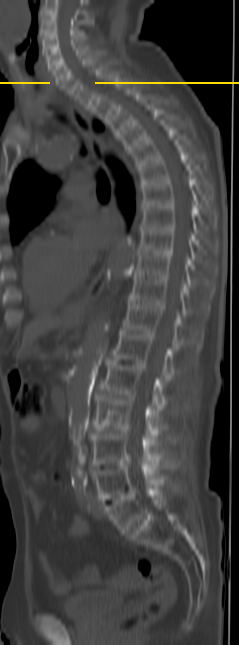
The yellow line on this side view shows where the following axial slice lies.
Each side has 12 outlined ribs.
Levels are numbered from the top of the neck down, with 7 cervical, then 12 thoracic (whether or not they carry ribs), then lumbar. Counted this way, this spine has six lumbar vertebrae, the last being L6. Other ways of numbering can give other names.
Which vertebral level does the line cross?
The line runs through the body of C7.
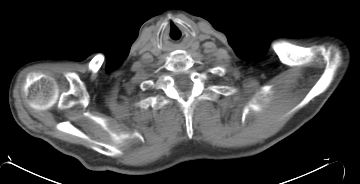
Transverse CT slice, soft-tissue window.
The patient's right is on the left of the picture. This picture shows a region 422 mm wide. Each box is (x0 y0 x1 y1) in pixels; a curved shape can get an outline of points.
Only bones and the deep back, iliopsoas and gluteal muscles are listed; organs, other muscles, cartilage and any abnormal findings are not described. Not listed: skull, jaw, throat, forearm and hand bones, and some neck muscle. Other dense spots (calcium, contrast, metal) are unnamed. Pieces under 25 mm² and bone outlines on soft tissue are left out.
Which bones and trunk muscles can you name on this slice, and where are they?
Part of C6 at (171 50 184 55). C7 vertebra: (156 56 202 71). Part of T1: outline 167,76 173,80 174,89 183,101 183,107 176,98 169,96 161,88 152,87 160,78 and (191 73 207 86). The part of T2 is at (190 85 218 100) and (183 101 192 137) and (152 97 168 108). Left 1st rib: (207 67 224 74). Left 2nd rib at (210 86 234 95). The right 1st rib is at (140 81 153 89). The right 2nd rib is at (139 98 155 107). Left clavicle: (275 44 325 65). The right clavicle is at (89 56 102 72). Right humerus at (24 74 58 109). The left scapula is at outline 326,50 329,50 334,58 331,77 321,91 302,103 327,70 and outline 271,86 277,86 275,96 261,103 259,108 248,115 242,124 245,108. The right scapula is at outline 69,73 76,75 84,85 87,94 85,110 106,118 120,128 126,136 124,138 115,143 99,122 86,119 81,114 82,104 79,102 59,107 60,95 70,88 67,76 and outline 66,122 92,140 114,146 117,152 108,154 100,151 90,142 56,127 57,124. Left deep back muscles at (194 101 218 133). Right deep back muscles at (157 103 182 134).